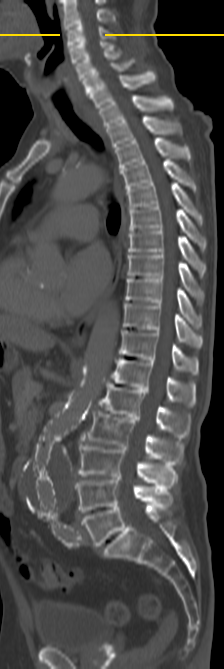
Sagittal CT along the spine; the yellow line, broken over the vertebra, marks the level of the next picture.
The slice is at C3.
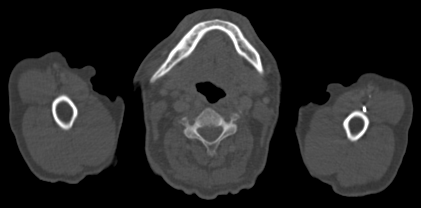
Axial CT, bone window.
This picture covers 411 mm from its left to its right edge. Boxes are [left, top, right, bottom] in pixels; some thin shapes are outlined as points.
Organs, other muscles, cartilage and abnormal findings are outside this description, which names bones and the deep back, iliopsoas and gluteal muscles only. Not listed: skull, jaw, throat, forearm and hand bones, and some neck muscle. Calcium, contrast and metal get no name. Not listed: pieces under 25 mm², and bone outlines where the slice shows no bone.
[{"structure": "C3 vertebra", "location": "outline 205,109 217,112 225,123 233,114 238,115 234,121 235,133 221,139 212,156 200,139 185,136 185,126 179,122 186,117 192,126"}, {"structure": "left humerus", "location": "[343, 106, 368, 141]"}, {"structure": "right humerus", "location": "[52, 93, 77, 130]"}]